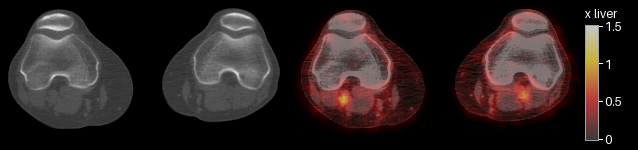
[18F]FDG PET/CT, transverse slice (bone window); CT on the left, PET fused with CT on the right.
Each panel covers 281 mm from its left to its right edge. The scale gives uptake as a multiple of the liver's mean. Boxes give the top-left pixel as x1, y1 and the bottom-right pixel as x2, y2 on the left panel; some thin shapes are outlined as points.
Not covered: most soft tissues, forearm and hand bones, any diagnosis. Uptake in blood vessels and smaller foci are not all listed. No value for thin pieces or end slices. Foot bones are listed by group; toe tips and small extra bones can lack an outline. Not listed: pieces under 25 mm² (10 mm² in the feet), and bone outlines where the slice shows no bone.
Level of the knees.
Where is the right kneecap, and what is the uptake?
At x1=37 y1=13 x2=72 y2=31; about 0.1 x liver.
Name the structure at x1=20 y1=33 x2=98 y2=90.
Right femur, about 0.1 x liver.
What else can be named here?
Left kneecap: x1=220 y1=12 x2=254 y2=31; about 0.1 x liver
Left femur: x1=193 y1=31 x2=269 y2=89; about 0.1 x liver